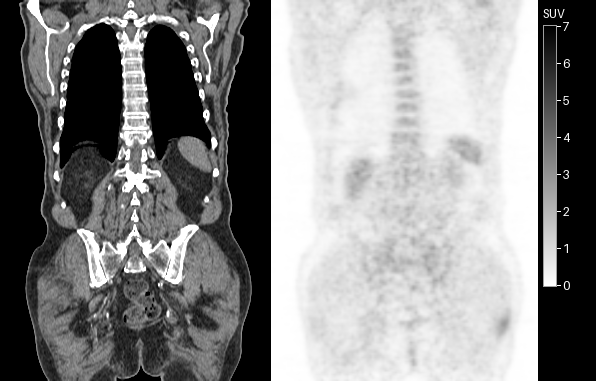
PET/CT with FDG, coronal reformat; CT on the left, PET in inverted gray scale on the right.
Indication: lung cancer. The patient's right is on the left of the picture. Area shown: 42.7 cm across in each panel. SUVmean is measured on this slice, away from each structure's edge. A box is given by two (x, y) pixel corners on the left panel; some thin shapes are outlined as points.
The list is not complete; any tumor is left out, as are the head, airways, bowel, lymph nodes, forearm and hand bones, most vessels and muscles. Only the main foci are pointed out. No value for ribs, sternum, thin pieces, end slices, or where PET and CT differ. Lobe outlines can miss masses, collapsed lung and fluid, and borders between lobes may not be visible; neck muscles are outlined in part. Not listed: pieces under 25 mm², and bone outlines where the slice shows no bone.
The plane lies in the back part of the trunk.
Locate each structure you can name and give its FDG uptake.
Lower lobe of the left lung (144, 28)-(209, 157): mean SUV 0.3. The lower lobe of the right lung is at (59, 47)-(120, 164), mean SUV 0.4. The upper lobe of the left lung is at (155, 26)-(164, 27). The upper lobe of the right lung is at (71, 23)-(117, 61), mean SUV 0.4. The spleen is at (177, 137)-(211, 172), mean SUV 1.8. Left paraspinal muscles, (140, 184)-(165, 235) and (135, 0)-(150, 16), mean SUV 1.2. Right paraspinal muscles, (105, 193)-(129, 239) and (108, 0)-(126, 16), mean SUV 1.2. Left gluteus maximus (172, 291)-(237, 378): mean SUV 0.9. Right gluteus maximus (39, 276)-(110, 380): mean SUV 0.8. The left gluteus medius is at (184, 231)-(230, 296), mean SUV 0.8. Right gluteus medius, (54, 233)-(89, 296), mean SUV 0.8. The left iliac bone is at (165, 223)-(198, 282), mean SUV 1.5. The left pelvic bone is at (166, 310)-(169, 316). The right iliac bone is at (76, 229)-(105, 286), mean SUV 1.4. The sacrum is at (98, 242)-(125, 279) and (143, 240)-(170, 277) and (124, 259)-(145, 271), mean SUV 1.8. Left scapula, outline (213, 13) (217, 13) (218, 18) (212, 32) (211, 42) (204, 49) (210, 68) (207, 82) (208, 62) (202, 47) (210, 38) (210, 32) (204, 23) (198, 22) (198, 17) (207, 21), mean SUV 1.0. Right scapula outline (28, 0) (37, 0) (40, 16) (49, 28) (59, 32) (68, 23) (61, 33) (51, 33) (48, 36) (48, 76) (53, 86) (53, 93) (46, 74) (46, 32) (42, 24) (38, 22) (27, 7): mean SUV 0.9. Vertebrae (parts of 17 levels) (128, 2)-(132, 7) and (123, 11)-(136, 18) and (135, 15)-(150, 25) and (113, 17)-(126, 25) and (121, 32)-(139, 46) and (121, 47)-(141, 61) and (121, 60)-(143, 74) and (123, 75)-(143, 87) and (123, 88)-(147, 100) and (123, 101)-(147, 115) and (123, 116)-(148, 129) and (124, 131)-(146, 145) and (125, 148)-(129, 159) and (142, 148)-(146, 159) and outline (126, 163) (128, 170) (133, 175) (141, 173) (143, 165) (146, 165) (151, 171) (158, 171) (159, 175) (143, 177) (141, 180) (141, 192) (136, 183) (133, 183) (131, 189) (128, 190) (128, 178) (125, 175) (116, 174) (116, 171) (123, 169) and (123, 182)-(126, 190) and (108, 184)-(110, 189) and (143, 184)-(148, 190) and (130, 193)-(139, 204) and (130, 210)-(137, 220) and (127, 225)-(138, 239) and (121, 238)-(129, 247) and (137, 238)-(148, 247): mean SUV 1.7. Right ribs at (101, 17)-(112, 23) and (77, 24)-(91, 35) and (116, 32)-(121, 40) and (67, 43)-(72, 52) and (119, 43)-(121, 50) and (63, 58)-(68, 65) and (61, 69)-(67, 78) and (60, 83)-(66, 91) and (59, 98)-(64, 108) and (57, 116)-(62, 129) and (121, 133)-(122, 138) and (53, 143)-(58, 151) and (118, 146)-(123, 159) and (54, 171)-(58, 181) and (61, 203)-(64, 207). The left ribs are at (151, 15)-(176, 25) and (140, 30)-(146, 38) and (180, 32)-(188, 40) and (140, 43)-(142, 50) and (187, 45)-(193, 52) and (191, 58)-(197, 67) and (194, 73)-(200, 82) and (199, 90)-(203, 100) and (203, 111)-(209, 121) and (148, 131)-(150, 136) and (212, 137)-(216, 149) and (148, 148)-(153, 157) and (213, 169)-(218, 175) and (205, 197)-(207, 202).